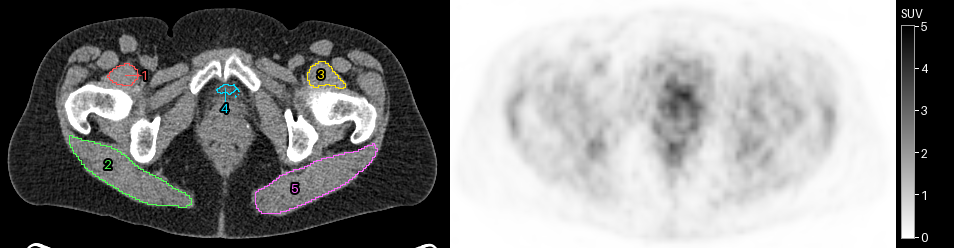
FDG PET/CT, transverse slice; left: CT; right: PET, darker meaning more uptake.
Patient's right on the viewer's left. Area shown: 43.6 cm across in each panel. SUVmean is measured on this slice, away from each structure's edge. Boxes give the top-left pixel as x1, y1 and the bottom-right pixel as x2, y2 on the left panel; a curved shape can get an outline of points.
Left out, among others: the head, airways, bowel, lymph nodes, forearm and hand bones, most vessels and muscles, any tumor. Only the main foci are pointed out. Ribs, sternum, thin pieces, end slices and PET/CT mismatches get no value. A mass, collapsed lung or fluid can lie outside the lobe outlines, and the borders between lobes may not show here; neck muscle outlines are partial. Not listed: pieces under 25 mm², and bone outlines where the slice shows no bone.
The slice passes through the pelvis.
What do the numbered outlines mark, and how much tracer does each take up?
1: right iliopsoas, SUVmean 0.8
2: right gluteus maximus, SUVmean 0.8
3: left iliopsoas, SUVmean 0.9
4: urinary bladder
5: left gluteus maximus, SUVmean 0.8
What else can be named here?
Left femoral artery: x1=295 y1=55 x2=303 y2=64
Right femoral artery: x1=141 y1=56 x2=148 y2=64
Left femoral vein: x1=290 y1=60 x2=295 y2=66
Left acetabulum and ischium: x1=284 y1=109 x2=317 y2=160; SUVmean 1.5
Left pubic bone: x1=224 y1=54 x2=260 y2=91; SUVmean 1.7
Right ischium: x1=130 y1=117 x2=160 y2=162; SUVmean 1.6
Right pubic bone: x1=190 y1=60 x2=220 y2=93; SUVmean 1.4
Left femur: x1=308 y1=88 x2=376 y2=142; SUVmean 1.0
Right femur: x1=65 y1=85 x2=132 y2=133; SUVmean 0.9